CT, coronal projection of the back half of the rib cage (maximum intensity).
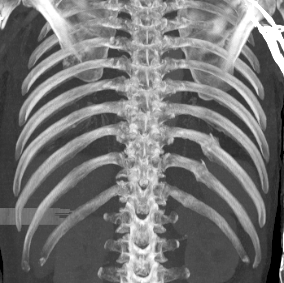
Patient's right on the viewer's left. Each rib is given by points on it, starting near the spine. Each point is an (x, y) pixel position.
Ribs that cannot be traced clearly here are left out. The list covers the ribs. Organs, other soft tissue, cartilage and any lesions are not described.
Right 4th rib: (117, 7) (96, 5) (75, 9)
Left 4th rib: (175, 5) (196, 4) (217, 11)
Right 5th rib: (117, 22) (96, 22) (75, 28)
Left 5th rib: (175, 24) (196, 23) (217, 31)
Right 6th rib: (117, 43) (96, 42) (75, 48)
Left 6th rib: (175, 43) (196, 42) (217, 50)
Right 7th rib: (116, 63) (95, 63) (74, 70)
Left 7th rib: (175, 63) (195, 64) (216, 71)
Right 8th rib: (115, 83) (94, 87) (73, 95)
Left 8th rib: (174, 85) (194, 86) (215, 94)
Right 9th rib: (115, 107) (94, 110) (73, 119)
Left 9th rib: (173, 109) (194, 110) (215, 118)
Right 10th rib: (114, 129) (94, 135) (72, 148)
Left 10th rib: (173, 132) (194, 135) (214, 148)
Right 11th rib: (114, 157) (93, 163) (72, 179)
Left 11th rib: (172, 160) (193, 165) (213, 183)
Right 12th rib: (113, 190) (92, 205) (70, 220)
Left 12th rib: (171, 191) (192, 203) (212, 214)